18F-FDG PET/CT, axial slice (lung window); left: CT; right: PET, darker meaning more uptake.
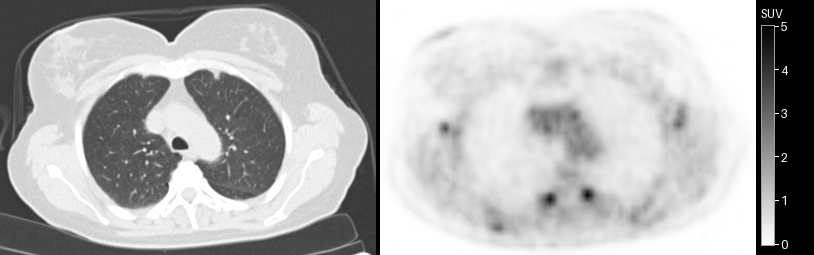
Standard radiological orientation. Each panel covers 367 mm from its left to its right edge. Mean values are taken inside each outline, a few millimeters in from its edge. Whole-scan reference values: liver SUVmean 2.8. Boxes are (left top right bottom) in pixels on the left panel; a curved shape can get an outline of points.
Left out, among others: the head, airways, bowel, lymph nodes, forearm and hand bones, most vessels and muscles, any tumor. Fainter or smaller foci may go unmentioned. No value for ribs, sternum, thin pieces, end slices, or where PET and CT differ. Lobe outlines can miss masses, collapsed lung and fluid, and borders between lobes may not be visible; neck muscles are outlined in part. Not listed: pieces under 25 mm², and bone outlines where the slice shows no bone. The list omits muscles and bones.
Thoracic level.
| Structure | Location | Uptake |
|---|---|---|
| left lower lobe | (209 183 258 199) | - |
| left upper lobe | (185 69 285 194) | SUVmean 0.5, well below the liver |
| right upper lobe | (83 74 181 208) | SUVmean 0.5, well below the liver |
| aorta | (165 103 219 157) | SUVmean 2.2, below the liver |